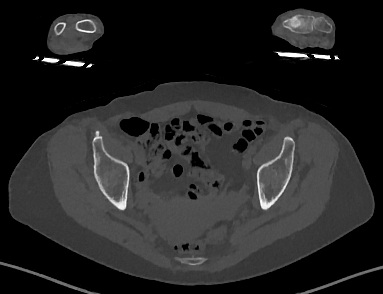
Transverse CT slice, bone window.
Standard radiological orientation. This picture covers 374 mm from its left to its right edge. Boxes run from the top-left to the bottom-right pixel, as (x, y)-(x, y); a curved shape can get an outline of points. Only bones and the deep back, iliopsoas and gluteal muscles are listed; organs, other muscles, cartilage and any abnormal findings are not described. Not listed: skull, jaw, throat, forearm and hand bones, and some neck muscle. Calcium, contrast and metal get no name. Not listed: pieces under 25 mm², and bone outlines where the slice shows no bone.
Pelvis.
| Structure | Location |
|---|---|
| left iliac bone | (257, 136)-(294, 210) |
| right iliac bone and acetabulum | (92, 131)-(128, 210) |
| coccyx or lowest sacrum | (177, 257)-(205, 265) |
| left gluteus maximus | outline (325, 187) (326, 203) (315, 219) (245, 259) (226, 262) (242, 241) (266, 224) (299, 211) |
| right gluteus maximus | outline (57, 189) (132, 229) (169, 258) (172, 265) (162, 267) (85, 227) (63, 208) |
| left gluteus medius | outline (313, 134) (322, 134) (332, 143) (326, 186) (309, 202) (282, 213) (280, 207) (296, 194) (310, 171) (313, 154) (308, 151) (308, 137) |
| right gluteus medius | (49, 135)-(88, 202) |
| left gluteus minimus | outline (302, 135) (307, 138) (309, 155) (306, 170) (292, 196) (280, 202) (299, 162) (297, 143) |
| right gluteus minimus | outline (77, 134) (84, 137) (85, 162) (101, 197) (89, 190) (74, 165) (73, 141) |
| left iliopsoas muscle | outline (288, 123) (295, 124) (292, 133) (282, 138) (273, 156) (257, 163) (254, 160) (257, 147) |
| right iliopsoas muscle | (91, 123)-(130, 160) |